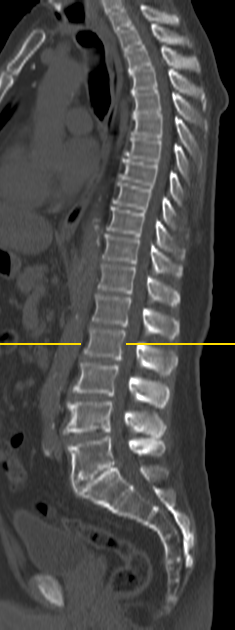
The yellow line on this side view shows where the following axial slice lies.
Level: L2.
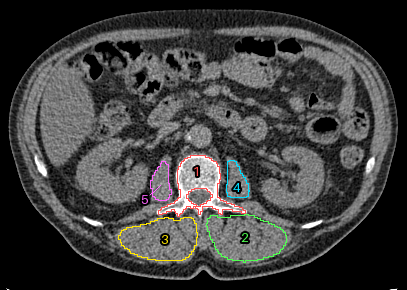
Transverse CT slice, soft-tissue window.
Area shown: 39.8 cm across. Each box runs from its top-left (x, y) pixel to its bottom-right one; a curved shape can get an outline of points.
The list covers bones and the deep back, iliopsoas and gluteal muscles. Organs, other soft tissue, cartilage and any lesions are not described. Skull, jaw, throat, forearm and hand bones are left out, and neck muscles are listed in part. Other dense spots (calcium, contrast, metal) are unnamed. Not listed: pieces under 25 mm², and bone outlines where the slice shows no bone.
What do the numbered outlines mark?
1: L2 vertebra
2: left deep back muscles
3: right deep back muscles
4: left psoas
5: right psoas
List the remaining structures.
Left 11th rib: (366, 158) to (374, 171)
Left 12th rib: (303, 220) to (322, 226)
Right 11th rib: (35, 155) to (45, 174)
Right 12th rib: (83, 217) to (100, 225)